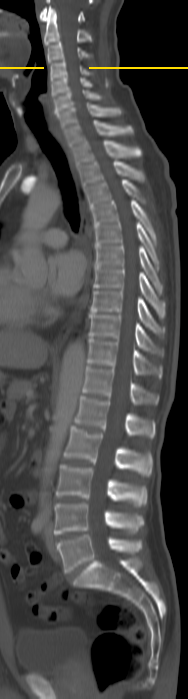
Sagittal CT along the spine; the yellow line, broken over the vertebra, marks the level of the next picture.
Level: C4.
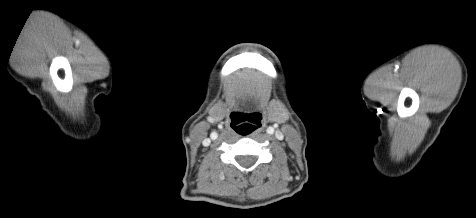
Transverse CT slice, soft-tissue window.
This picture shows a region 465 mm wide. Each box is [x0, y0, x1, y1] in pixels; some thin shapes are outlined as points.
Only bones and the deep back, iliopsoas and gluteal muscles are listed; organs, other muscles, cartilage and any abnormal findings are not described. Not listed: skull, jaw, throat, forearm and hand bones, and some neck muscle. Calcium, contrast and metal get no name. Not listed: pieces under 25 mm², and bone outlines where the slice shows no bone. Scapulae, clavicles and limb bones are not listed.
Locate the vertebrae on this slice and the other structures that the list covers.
C4 vertebra at [220, 138, 271, 171].